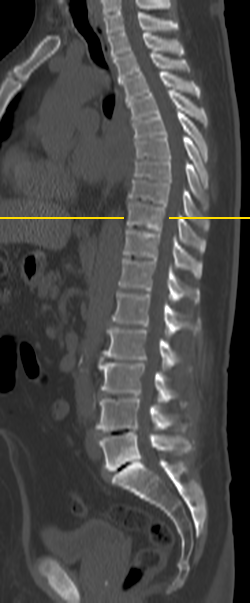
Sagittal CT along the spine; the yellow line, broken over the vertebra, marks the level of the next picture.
The slice is at T10.
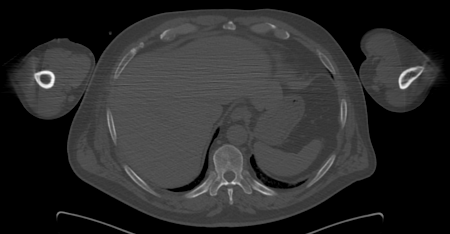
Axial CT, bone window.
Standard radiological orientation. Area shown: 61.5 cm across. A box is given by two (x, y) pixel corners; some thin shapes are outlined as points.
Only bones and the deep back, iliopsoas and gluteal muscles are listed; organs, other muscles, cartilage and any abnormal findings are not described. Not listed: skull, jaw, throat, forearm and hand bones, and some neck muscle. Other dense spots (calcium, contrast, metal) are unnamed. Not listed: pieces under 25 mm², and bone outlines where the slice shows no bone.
On this slice:
Part of T9: (227, 188)-(232, 200)
T10 vertebra: (209, 145)-(251, 195)
Sternum: (227, 22)-(234, 29)
Left humerus: (398, 66)-(423, 89)
Right humerus: (33, 70)-(55, 88)
Left deep back muscles: (234, 188)-(270, 208)
Right deep back muscles: (186, 190)-(227, 209)
Right ribs: outline (131, 50) (134, 51) (131, 59) (126, 63) (119, 75) (114, 77) (118, 65) (124, 56) and (108, 111)-(115, 144) and outline (124, 166) (130, 168) (152, 191) (157, 193) (159, 197) (137, 184) (126, 172) and outline (213, 171) (215, 175) (208, 189) (193, 197) (185, 196) (185, 194) (202, 185)
Left ribs: (319, 52)-(335, 73) and (341, 99)-(346, 128) and outline (333, 155) (335, 156) (325, 173) (314, 183) (306, 187) and outline (244, 171) (247, 173) (248, 178) (257, 181) (259, 184) (275, 193) (269, 195) (252, 187) (248, 182) (247, 177) (243, 174)